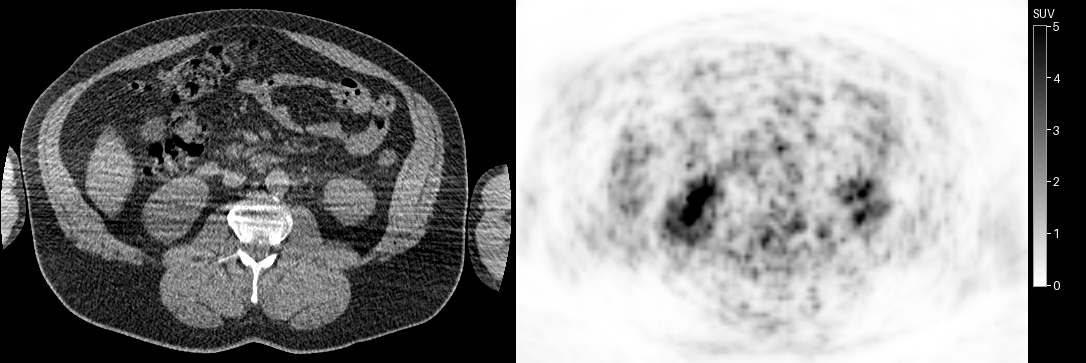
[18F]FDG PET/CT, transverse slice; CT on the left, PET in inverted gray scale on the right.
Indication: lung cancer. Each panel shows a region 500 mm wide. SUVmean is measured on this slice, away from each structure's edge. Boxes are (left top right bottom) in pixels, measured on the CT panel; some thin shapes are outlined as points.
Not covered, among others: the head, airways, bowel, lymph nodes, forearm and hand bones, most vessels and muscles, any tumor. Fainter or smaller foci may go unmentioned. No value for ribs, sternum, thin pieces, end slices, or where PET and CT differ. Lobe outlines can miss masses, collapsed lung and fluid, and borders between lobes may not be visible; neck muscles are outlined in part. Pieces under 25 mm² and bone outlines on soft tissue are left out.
Abdomen.
Structures:
Gallbladder: (140 119 163 139)
Left kidney: (324 177 374 223); SUVmean 3.3
Right kidney: (144 177 208 241); SUVmean 4.3
Liver: (86 130 134 215); SUVmean 1.8
Pancreas: (228 144 247 156)
Aorta: (264 168 290 192); SUVmean 1.9
Inferior vena cava: (223 171 245 186); SUVmean 1.6
Left deep back muscles: (261 262 345 324); SUVmean 0.7
Right deep back muscles: (166 265 250 323); SUVmean 0.7
Left psoas: (288 208 319 253); SUVmean 2.0
Right psoas: (197 210 227 252); SUVmean 1.5
Vertebra: (228 207 291 244) and outline 238,251 247,254 257,264 266,257 274,256 270,266 261,267 257,273 254,303 252,301 254,271 250,264 243,263
Increased uptake in or close to the left kidney lies at (330 196 336 200), (339 211 349 223) and (341 182 354 198); highest among them: peak above SUV 5, the top of the scale. Increased uptake in or close to the right kidney lies at (151 221 154 227), (156 228 161 232) and (162 176 198 227); highest among them: peak above SUV 5, the top of the scale.